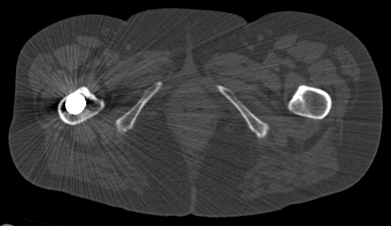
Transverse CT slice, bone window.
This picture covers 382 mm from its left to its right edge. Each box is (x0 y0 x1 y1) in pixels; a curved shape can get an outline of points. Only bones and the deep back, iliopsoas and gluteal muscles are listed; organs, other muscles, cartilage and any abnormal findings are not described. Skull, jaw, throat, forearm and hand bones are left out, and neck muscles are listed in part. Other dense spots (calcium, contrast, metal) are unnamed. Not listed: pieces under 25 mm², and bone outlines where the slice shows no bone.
The slice passes through the pelvis.
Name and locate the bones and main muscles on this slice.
| Structure | Location |
|---|---|
| left inferior pubic (ischiopubic) ramus and ischium | outline 217,85 231,90 250,113 268,125 265,138 255,135 237,108 217,90 |
| right hip bone | outline 158,82 162,86 143,105 131,129 118,133 115,120 134,107 144,91 |
| left femur | (288 84 331 120) |
| right femur | (58 86 103 125) |
| left gluteus maximus | (244 131 339 195) |
| right gluteus maximus | (47 144 145 189) |
| left iliopsoas | (286 73 302 87) |